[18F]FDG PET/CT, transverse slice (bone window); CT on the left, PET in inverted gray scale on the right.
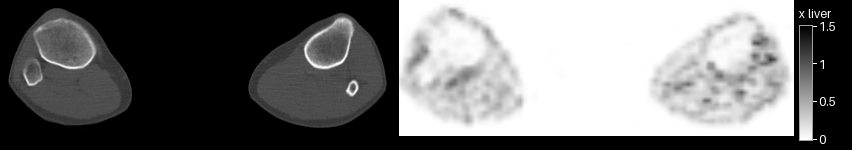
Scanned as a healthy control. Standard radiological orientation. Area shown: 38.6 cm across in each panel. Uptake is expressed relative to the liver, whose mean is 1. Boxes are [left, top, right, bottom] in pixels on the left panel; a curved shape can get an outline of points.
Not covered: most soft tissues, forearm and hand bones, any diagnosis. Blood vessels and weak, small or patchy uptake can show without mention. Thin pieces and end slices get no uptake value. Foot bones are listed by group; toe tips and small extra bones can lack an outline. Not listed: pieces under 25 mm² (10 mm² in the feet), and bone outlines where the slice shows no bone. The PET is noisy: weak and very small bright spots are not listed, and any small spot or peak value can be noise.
The slice passes through the lower legs.
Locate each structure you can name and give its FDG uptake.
The left fibula is at [346, 80, 358, 96]. Right fibula, [22, 59, 42, 86], mean uptake 0.1 times the liver's. Left tibia, [303, 17, 354, 70], mean uptake 0.1 times the liver's. Right tibia, [33, 18, 96, 70], mean uptake 0.1 times the liver's.